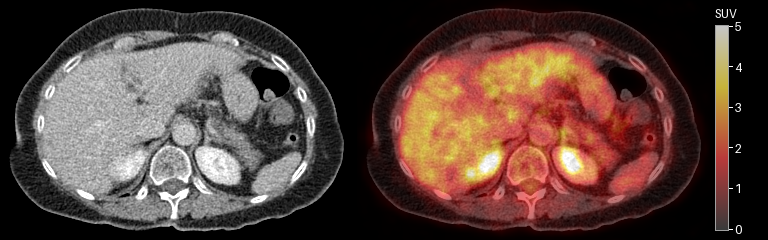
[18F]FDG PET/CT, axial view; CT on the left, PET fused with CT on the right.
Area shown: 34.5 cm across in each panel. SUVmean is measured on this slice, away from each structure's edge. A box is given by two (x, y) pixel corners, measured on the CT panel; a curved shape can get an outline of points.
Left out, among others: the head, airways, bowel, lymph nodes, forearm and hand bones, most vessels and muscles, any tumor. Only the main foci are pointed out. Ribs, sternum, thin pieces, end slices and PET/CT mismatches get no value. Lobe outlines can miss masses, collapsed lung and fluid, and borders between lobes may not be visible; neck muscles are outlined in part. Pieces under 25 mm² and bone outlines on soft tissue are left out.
Abdominal level.
| Structure | Location | Uptake |
|---|---|---|
| left adrenal gland | (205, 131)-(215, 144) | - |
| right adrenal gland | (134, 138)-(145, 144) | - |
| left kidney | (196, 146)-(241, 184) | SUVmean about 3.7, above the liver |
| right kidney | (110, 149)-(145, 181) | SUVmean about 4.9, above the liver |
| liver | (43, 41)-(236, 193) | SUVmean about 2.6 |
| pancreas | outline (213, 115) (235, 126) (235, 130) (244, 134) (252, 147) (261, 152) (258, 164) (253, 167) (246, 164) (237, 149) (225, 142) (211, 125) | SUVmean about 2.0, below the liver |
| spleen | (253, 152)-(301, 193) | SUVmean about 1.7, below the liver |
| stomach | (213, 65)-(258, 120) | SUVmean about 2.0, below the liver |
| aorta | (173, 123)-(195, 145) | SUVmean about 1.8, below the liver |
| inferior vena cava | (134, 117)-(164, 137) | SUVmean about 2.0, below the liver |
| portal and splenic vein | (206, 123)-(219, 137) and (128, 92)-(138, 99) | - |
| left deep back muscles | (180, 195)-(238, 217) | SUVmean about 0.9 |
| right deep back muscles | (108, 198)-(169, 217) | SUVmean about 0.9 |
| vertebra | (150, 146)-(190, 184) and (160, 189)-(187, 217) | SUVmean about 2.1 |
| right ribs | (65, 57)-(79, 70) and (46, 86)-(53, 96) and (39, 115)-(42, 130) and (42, 160)-(55, 176) and (136, 187)-(146, 198) and (77, 189)-(92, 197) | - |
| left ribs | (271, 55)-(287, 68) and (297, 88)-(306, 100) and (308, 117)-(313, 134) and (293, 161)-(306, 181) and (193, 179)-(212, 193) and (251, 195)-(267, 202) | - |
On PET there is increased uptake at (205, 150)-(223, 172), in or next to the left kidney (peak over SUV 5, where the scale ends). On PET there is increased uptake at (110, 170)-(117, 176) and (122, 153)-(141, 172), in or next to the right kidney (highest among them: peak over SUV 5, where the scale ends).